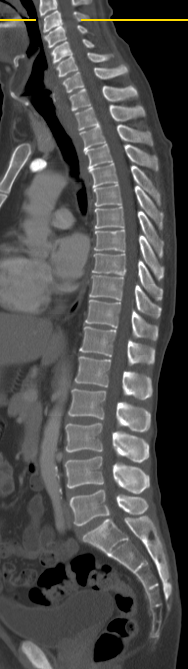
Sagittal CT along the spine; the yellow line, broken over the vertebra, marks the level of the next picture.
Level: C3.
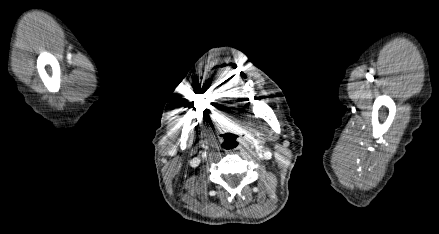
CT, axial slice, soft-tissue window.
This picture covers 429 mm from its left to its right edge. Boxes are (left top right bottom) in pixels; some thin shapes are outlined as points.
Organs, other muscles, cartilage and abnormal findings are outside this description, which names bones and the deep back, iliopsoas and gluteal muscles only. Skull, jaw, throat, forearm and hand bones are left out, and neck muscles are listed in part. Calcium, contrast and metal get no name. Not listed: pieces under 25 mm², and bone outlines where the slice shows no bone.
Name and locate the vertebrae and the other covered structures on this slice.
The C3 vertebra is at outline 228,155 257,164 251,169 256,173 256,179 243,185 230,200 231,193 209,179 211,172 208,169. Left humerus at (372 94 394 143). Right humerus at (37 52 59 92).